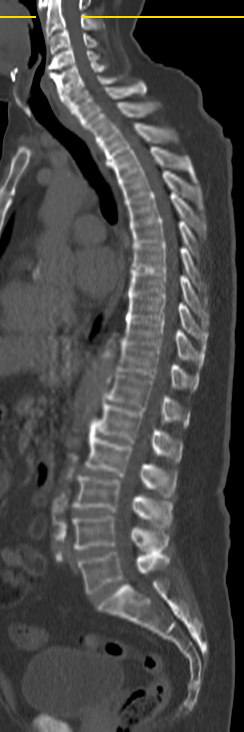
Sagittal CT along the spine; the yellow line, broken over the vertebra, marks the level of the next picture.
The slice is at C2.
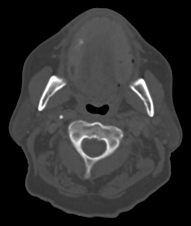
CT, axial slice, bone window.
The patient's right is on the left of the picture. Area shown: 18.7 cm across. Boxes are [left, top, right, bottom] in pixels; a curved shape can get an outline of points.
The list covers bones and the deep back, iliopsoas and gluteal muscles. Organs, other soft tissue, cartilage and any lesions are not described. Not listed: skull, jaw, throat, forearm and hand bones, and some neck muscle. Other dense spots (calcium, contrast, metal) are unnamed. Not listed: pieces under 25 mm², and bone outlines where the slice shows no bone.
Structures:
C2: [68, 120, 123, 177]